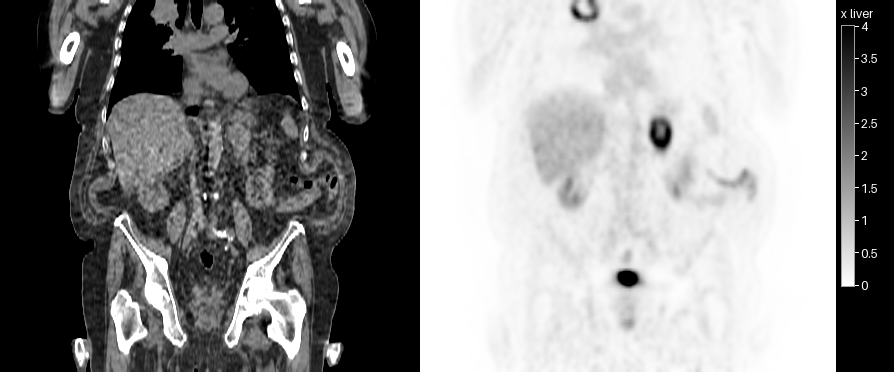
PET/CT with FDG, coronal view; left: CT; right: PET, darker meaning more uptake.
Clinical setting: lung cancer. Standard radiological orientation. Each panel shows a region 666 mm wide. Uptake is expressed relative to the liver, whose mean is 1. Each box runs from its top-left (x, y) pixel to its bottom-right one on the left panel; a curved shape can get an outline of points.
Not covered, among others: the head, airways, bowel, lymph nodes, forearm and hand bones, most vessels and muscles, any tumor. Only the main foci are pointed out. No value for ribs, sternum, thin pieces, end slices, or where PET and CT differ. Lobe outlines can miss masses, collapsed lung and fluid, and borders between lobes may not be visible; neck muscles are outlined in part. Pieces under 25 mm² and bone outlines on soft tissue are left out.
The plane lies in the middle of the trunk.
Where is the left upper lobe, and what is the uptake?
At (219, 0) to (286, 83); mean uptake 0.2 times the liver's.
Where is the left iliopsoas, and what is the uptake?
Outline (233, 203) (241, 203) (242, 208) (247, 213) (252, 238) (248, 244) (249, 250) (255, 244) (259, 244) (260, 247) (266, 247) (270, 241) (278, 237) (280, 231) (283, 231) (287, 225) (287, 230) (283, 234) (281, 243) (271, 252) (268, 252) (267, 255) (264, 255) (263, 258) (257, 258) (256, 262) (248, 262) (247, 250) (237, 240); mean uptake 0.4 times the liver's.
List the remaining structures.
Left lower lobe: (254, 47) to (299, 99); mean uptake 0.2 times the liver's
Right femur: (111, 291) to (146, 355); mean uptake 0.2 times the liver's
Right humerus: (61, 34) to (78, 65); mean uptake 0.3 times the liver's
Right iliopsoas: outline (176, 203) (183, 203) (184, 227) (178, 240) (172, 244) (171, 252) (167, 258) (161, 258) (160, 255) (156, 255) (155, 252) (140, 243) (134, 233) (134, 228) (137, 231) (141, 231) (144, 238) (151, 238) (152, 241) (168, 241) (167, 222); mean uptake 0.4 times the liver's
Left scapula: (299, 0) to (309, 2)
Stomach: outline (241, 103) (246, 103) (248, 112) (256, 119) (254, 124) (252, 124) (247, 115) (233, 115) (234, 109) (239, 109) and (229, 116) to (231, 121)
Left atrium: (190, 53) to (229, 90); mean uptake 0.8 times the liver's
Right ilium, acetabulum and ischium: outline (122, 213) (128, 216) (132, 233) (139, 243) (146, 250) (155, 253) (156, 256) (160, 256) (161, 259) (165, 259) (166, 277) (172, 294) (177, 321) (180, 330) (185, 334) (182, 346) (172, 343) (167, 334) (164, 333) (161, 309) (156, 308) (150, 302) (145, 290) (147, 272) (144, 263) (137, 250) (132, 246) (131, 241) (126, 237) (125, 231) (118, 224) (114, 224) (115, 219) (118, 219); mean uptake 0.3 times the liver's
Left common iliac vein: (202, 219) to (207, 227)
Right iliac vein: outline (191, 216) (197, 216) (198, 219) (201, 219) (201, 224) (199, 224) (198, 221) (195, 222) (188, 246) (186, 249) (182, 249)
Right gluteus medius: (106, 231) to (125, 296); mean uptake 0.3 times the liver's
Right scapula: (101, 0) to (108, 2)
Left iliac vein: (231, 247) to (237, 255)
Right atrium: (184, 78) to (202, 96); mean uptake 0.8 times the liver's
Right upper lobe: (123, 0) to (172, 43) and (176, 0) to (186, 24); mean uptake 0.2 times the liver's
Left gluteus minimus: (275, 247) to (293, 287); mean uptake 0.2 times the liver's
Portal and splenic vein: (259, 131) to (266, 137)
Right kidney: (138, 175) to (169, 212); mean uptake 1.4 times the liver's
Left iliac artery: (208, 219) to (234, 240)
Left ventricle: (223, 75) to (239, 93)
Left gluteus medius: (293, 238) to (310, 290); mean uptake 0.3 times the liver's
Right gluteus minimus: (124, 238) to (144, 290); mean uptake 0.3 times the liver's
Left kidney: (245, 166) to (273, 208); mean uptake 0.9 times the liver's
Aorta: (208, 119) to (222, 174) and (204, 3) to (223, 21); mean uptake 0.7 times the liver's
Right lower lobe: outline (181, 69) (180, 90) (176, 90) (175, 93) (150, 93) (149, 90) (126, 93) (120, 99) (114, 100) (108, 109) (107, 115) (108, 103) (114, 90) (115, 81) (120, 81) (121, 78) (135, 78) (136, 75) (175, 75) and (187, 106) to (196, 115); mean uptake 0.3 times the liver's
Left humerus: (337, 44) to (353, 74); mean uptake 0.3 times the liver's
Pulmonary artery: (178, 25) to (225, 49); mean uptake 0.7 times the liver's
Liver: (107, 94) to (184, 190); here 1.0 times the whole liver's mean
Pancreas: (265, 138) to (279, 155)
Left ribs: (276, 0) to (282, 8) and (283, 16) to (289, 24) and (287, 34) to (292, 43) and (290, 53) to (296, 65) and (295, 72) to (301, 83) and (302, 97) to (307, 108) and (304, 125) to (307, 140)
Inferior vena cava: (190, 172) to (201, 215) and (182, 84) to (201, 105) and (184, 125) to (193, 149)
Myocardium: (221, 72) to (248, 99)
Right middle lobe: (116, 41) to (181, 80); mean uptake 0.2 times the liver's
Right ribs: (125, 6) to (130, 15) and (119, 22) to (125, 30) and (115, 38) to (120, 49) and (114, 56) to (119, 68) and (107, 75) to (113, 90) and (103, 106) to (105, 121) and (103, 141) to (107, 149)
Spleen: (281, 116) to (297, 137); mean uptake 0.6 times the liver's
Left ilium, acetabulum and ischium: outline (290, 222) (299, 222) (304, 233) (296, 233) (295, 237) (291, 238) (284, 247) (278, 262) (271, 269) (271, 290) (267, 296) (261, 290) (255, 290) (254, 293) (250, 294) (251, 299) (254, 300) (257, 306) (260, 306) (259, 312) (253, 312) (252, 315) (246, 315) (242, 319) (236, 343) (233, 346) (228, 346) (225, 334) (230, 327) (249, 266) (252, 266) (253, 263) (258, 263) (259, 259) (263, 259) (264, 256) (268, 256) (272, 250) (276, 249) (278, 244) (284, 240) (285, 234) (289, 230); mean uptake 0.3 times the liver's
Left femur: (248, 284) to (305, 358); mean uptake 0.2 times the liver's
Focal uptake in the chest, right of the midline, next to the right upper lobe, at (150, 0) to (178, 21): peak over 4 x liver, where the scale ends.
There is increased uptake at (229, 122) to (251, 149) and (196, 269) to (219, 287) (highest among them: peak over 4 x liver, where the scale ends).